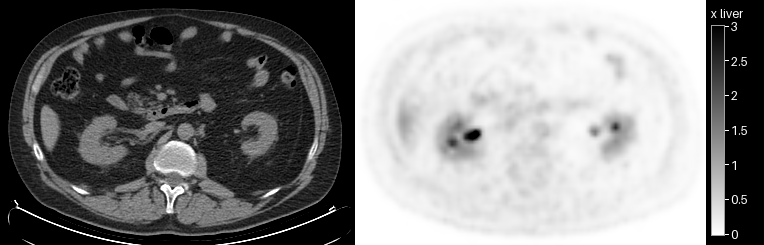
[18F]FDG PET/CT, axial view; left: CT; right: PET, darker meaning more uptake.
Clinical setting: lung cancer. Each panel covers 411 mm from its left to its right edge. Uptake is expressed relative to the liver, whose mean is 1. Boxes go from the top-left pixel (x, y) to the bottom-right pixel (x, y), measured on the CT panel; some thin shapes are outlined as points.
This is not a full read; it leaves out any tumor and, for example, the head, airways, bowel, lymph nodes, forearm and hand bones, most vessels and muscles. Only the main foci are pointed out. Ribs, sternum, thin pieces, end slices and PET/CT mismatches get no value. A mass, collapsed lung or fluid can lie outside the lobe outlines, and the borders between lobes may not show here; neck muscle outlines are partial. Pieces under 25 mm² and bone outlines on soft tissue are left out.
Abdominal level.
Anatomy and uptake:
Left kidney: (240, 111) to (276, 156); mean uptake 1.1 times the liver's
Right kidney: (79, 116) to (127, 164); mean uptake 1.2 times the liver's
Liver: (41, 105) to (60, 151); mean uptake on this slice 0.9 times the whole liver's mean
Pancreas: (129, 93) to (147, 105) and (148, 101) to (155, 105)
Aorta: (176, 123) to (193, 140); mean uptake 0.6 times the liver's
Inferior vena cava: (146, 121) to (163, 131)
Left deep back muscles: (176, 192) to (245, 223); mean uptake 0.3 times the liver's
Right deep back muscles: (96, 189) to (163, 220); mean uptake 0.3 times the liver's
Left psoas: (198, 161) to (203, 177)
Right psoas: (146, 159) to (152, 173)
Vertebrae (parts of two levels): (156, 141) to (194, 173) and (161, 184) to (183, 212)
Right ribs: (33, 143) to (41, 159) and (72, 186) to (86, 193)
Left ribs: (309, 140) to (317, 157) and (264, 188) to (279, 196)
On PET there is increased uptake at (258, 124) to (262, 129), in or next to the left kidney (peak uptake 2.5 times the liver's mean). On PET there is increased uptake at (94, 140) to (100, 145) and (109, 130) to (125, 140), in or next to the right kidney (brightest of these: peak over 3 x liver, where the scale ends).